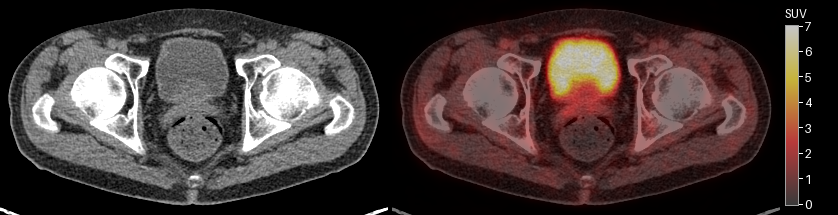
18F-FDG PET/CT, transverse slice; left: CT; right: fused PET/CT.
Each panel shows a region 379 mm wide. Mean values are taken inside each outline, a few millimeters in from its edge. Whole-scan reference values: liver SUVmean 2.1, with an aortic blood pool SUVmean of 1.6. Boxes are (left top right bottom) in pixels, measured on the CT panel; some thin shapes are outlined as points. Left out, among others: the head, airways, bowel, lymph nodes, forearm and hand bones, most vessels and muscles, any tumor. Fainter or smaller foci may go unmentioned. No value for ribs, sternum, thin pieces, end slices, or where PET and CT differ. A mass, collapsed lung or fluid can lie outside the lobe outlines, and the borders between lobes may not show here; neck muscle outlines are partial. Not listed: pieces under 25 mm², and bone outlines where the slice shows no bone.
The slice passes through the pelvis.
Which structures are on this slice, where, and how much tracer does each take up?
Urinary bladder (156 38 227 100): peak above SUV 7, the top of the scale. Left external iliac or femoral artery at (267 39 277 49). The right external iliac or femoral artery is at (107 39 115 47). Left external iliac or femoral vein: (256 42 266 54). Right external iliac or femoral vein at (118 42 128 52). The left gluteus maximus is at outline 316,136 337,136 346,139 346,146 332,157 293,164 251,180 228,186 213,183 213,178 222,170, SUVmean 0.7. The right gluteus maximus is at outline 36,132 92,139 110,152 138,164 165,170 171,176 171,183 158,186 50,154 33,140, SUVmean 0.8. The left iliopsoas is at (278 41 311 63), SUVmean 0.9. Right iliopsoas, (70 36 106 58), SUVmean 0.8. Left hip bone around the acetabulum, (235 55 289 151), SUVmean 1.0. The right hip bone around the acetabulum is at (90 53 148 152), SUVmean 0.9. The coccyx or lowest sacrum is at (190 175 198 184). Left femur (259 66 354 135): SUVmean 0.5. The right femur is at (64 66 126 119) and (32 93 57 132), SUVmean 0.4.